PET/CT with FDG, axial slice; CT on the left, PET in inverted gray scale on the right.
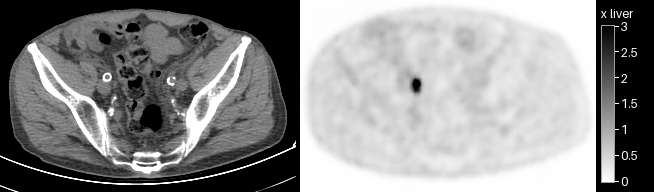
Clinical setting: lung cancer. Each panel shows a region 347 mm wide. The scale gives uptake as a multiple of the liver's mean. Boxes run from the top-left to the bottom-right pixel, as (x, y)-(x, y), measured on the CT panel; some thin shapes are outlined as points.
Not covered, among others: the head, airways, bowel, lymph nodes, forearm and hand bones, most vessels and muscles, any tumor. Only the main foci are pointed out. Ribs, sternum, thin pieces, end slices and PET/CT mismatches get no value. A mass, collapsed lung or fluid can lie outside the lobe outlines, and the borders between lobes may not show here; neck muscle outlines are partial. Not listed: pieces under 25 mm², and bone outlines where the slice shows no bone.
Pelvic level.
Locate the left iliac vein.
At (174, 78)-(186, 91).
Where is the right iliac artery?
At (103, 73)-(110, 81).
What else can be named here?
Right gluteus maximus: outline (26, 120) (96, 152) (104, 158) (106, 164) (93, 164) (41, 149) (27, 135) (24, 128); mean uptake 0.5 times the liver's
Right gluteus medius: outline (18, 69) (22, 70) (33, 94) (71, 122) (76, 127) (76, 132) (64, 132) (23, 114) (17, 102) (14, 84); mean uptake 0.5 times the liver's
Left gluteus maximus: outline (265, 111) (270, 116) (270, 127) (260, 138) (194, 161) (189, 160) (218, 135) (239, 127); mean uptake 0.4 times the liver's
Right ilium: outline (31, 44) (36, 46) (68, 86) (92, 100) (99, 111) (105, 133) (104, 151) (99, 151) (90, 142) (69, 106) (45, 88) (34, 59) (27, 49); mean uptake 0.6 times the liver's
Right iliopsoas: (46, 52)-(96, 94); mean uptake 0.5 times the liver's
Left ilium: outline (244, 36) (250, 40) (243, 53) (237, 78) (217, 104) (195, 145) (186, 154) (185, 144) (189, 135) (186, 116) (192, 101) (221, 71); mean uptake 0.5 times the liver's
Left gluteus minimus: outline (248, 49) (254, 50) (258, 56) (249, 82) (236, 98) (221, 107) (220, 102) (241, 75); mean uptake 0.4 times the liver's
Sacrum: outline (101, 112) (105, 116) (109, 137) (115, 147) (127, 157) (131, 158) (135, 153) (158, 153) (164, 156) (182, 143) (184, 154) (176, 163) (168, 163) (149, 172) (134, 169) (126, 163) (115, 163) (107, 152); mean uptake 0.3 times the liver's
Right iliac vein: (97, 81)-(110, 94)
Left iliac artery: (167, 76)-(175, 85)
Left iliopsoas: (186, 37)-(238, 88); mean uptake 0.3 times the liver's
Left gluteus medius: (216, 56)-(267, 127); mean uptake 0.4 times the liver's
Right gluteus minimus: outline (26, 58) (30, 59) (41, 83) (66, 106) (67, 113) (41, 98) (29, 84) (23, 66); mean uptake 0.5 times the liver's
Further areas of uptake in the abdomen or pelvis: (112, 78)-(120, 91); peak above 3 times the liver's mean, the top of the scale.